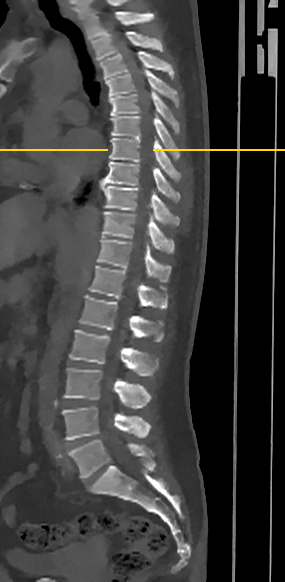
The yellow line on this side view shows where the following axial slice lies.
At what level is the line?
The line crosses the T7 vertebral body.
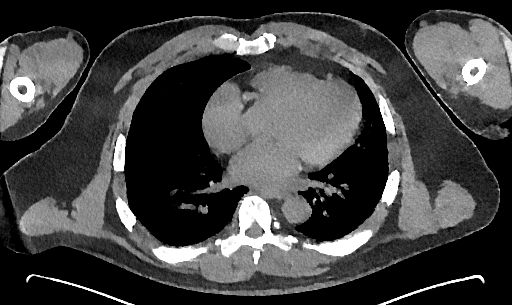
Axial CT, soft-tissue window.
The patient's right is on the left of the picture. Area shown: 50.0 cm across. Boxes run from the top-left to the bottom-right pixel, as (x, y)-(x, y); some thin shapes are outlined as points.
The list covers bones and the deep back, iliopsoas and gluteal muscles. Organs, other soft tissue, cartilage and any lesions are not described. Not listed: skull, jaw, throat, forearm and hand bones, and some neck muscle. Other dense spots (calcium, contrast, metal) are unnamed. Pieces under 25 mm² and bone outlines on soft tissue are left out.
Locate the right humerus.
At (9, 75)-(34, 100).
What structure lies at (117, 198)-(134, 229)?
Right rib 6.
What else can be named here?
Right rib 7: outline (219, 238) (222, 239) (219, 245) (187, 260) (166, 261) (152, 251) (160, 247) (195, 248) (211, 244)
T7: (238, 197)-(271, 231) and (221, 235)-(291, 256)
Left paraspinal muscles: (261, 247)-(311, 271)
Left rib 5: (380, 96)-(394, 132)
Right rib 5: (114, 133)-(125, 169)
Part of T6: (253, 252)-(258, 263)
Sternum: (236, 36)-(267, 53)
Left rib 7: outline (368, 230) (370, 235) (364, 243) (342, 255) (304, 247) (287, 237) (290, 234) (299, 241) (330, 244) and (274, 221)-(281, 230)
Right paraspinal muscles: (201, 247)-(251, 275)
Left rib 6: (383, 170)-(399, 203)
Left humerus: (462, 57)-(487, 84)